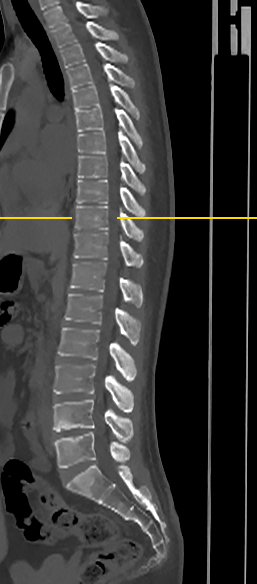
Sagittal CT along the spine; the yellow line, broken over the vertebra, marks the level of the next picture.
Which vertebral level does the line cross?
Level: T10.
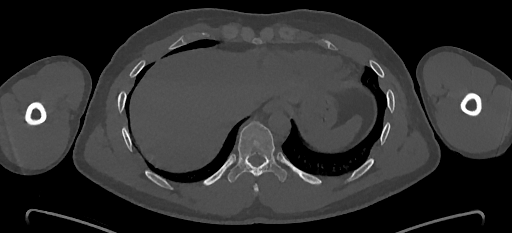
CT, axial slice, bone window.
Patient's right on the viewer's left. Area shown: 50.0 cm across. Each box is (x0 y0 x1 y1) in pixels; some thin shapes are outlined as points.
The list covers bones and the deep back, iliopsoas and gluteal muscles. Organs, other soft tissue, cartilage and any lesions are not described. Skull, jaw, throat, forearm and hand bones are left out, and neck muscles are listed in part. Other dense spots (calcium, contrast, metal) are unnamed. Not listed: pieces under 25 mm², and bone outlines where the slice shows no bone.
T10 vertebra at (227 123 286 181). Left 5th rib at (324 41 337 49). The left 6th rib is at (369 61 384 77). Left 7th rib: (386 90 394 112). Left 8th rib: (380 122 390 144). Left 9th rib: (345 159 373 183). Left 10th rib at outline 278,152 294,167 314,176 321,183 315,184 303,180 277,159. Right 5th rib: (169 36 185 49). Right 6th rib at (129 61 145 77). The right 7th rib is at (118 91 125 113). Right 8th rib at (121 128 131 150). Right 9th rib at (146 171 173 189). Right 10th rib at (203 154 235 185). Left humerus: (461 92 483 115). Right humerus at (24 101 46 126). Left deep back muscles at (261 176 322 207). The right deep back muscles are at (195 175 251 207).